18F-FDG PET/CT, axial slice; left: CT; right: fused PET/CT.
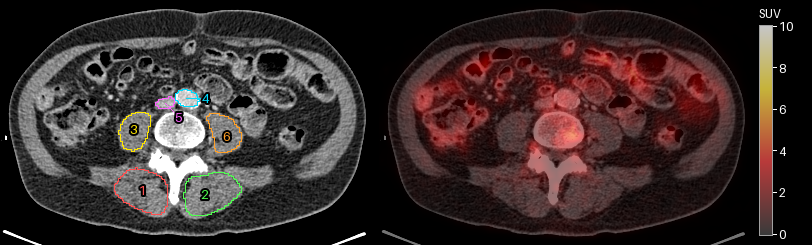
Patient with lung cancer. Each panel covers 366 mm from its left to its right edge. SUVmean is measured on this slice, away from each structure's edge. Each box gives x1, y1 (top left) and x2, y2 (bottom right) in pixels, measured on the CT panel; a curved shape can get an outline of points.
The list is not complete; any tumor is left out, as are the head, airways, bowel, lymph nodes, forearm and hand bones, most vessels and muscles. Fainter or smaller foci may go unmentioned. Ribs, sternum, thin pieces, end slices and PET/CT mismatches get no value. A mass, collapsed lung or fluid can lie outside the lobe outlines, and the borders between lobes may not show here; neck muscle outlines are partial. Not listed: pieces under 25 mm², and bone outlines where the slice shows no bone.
Abdominal level.
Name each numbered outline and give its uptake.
1: right deep back muscles, SUVmean 0.8
2: left deep back muscles, SUVmean 0.8
3: right psoas, SUVmean 0.8
4: aorta
5: inferior vena cava
6: left psoas, SUVmean 0.9
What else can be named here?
Vertebrae (parts of two levels): x1=154 y1=112 x2=204 y2=148 and x1=148 y1=150 x2=161 y2=166 and outline 163,156 175,169 179,169 188,159 197,166 196,171 186,172 182,176 174,203 169,198 171,178 167,172 157,169 158,161 and x1=192 y1=156 x2=207 y2=171; SUVmean 2.1 outside the focus
Focal uptake in the spine, at x1=186 y1=126 x2=198 y2=139: peak SUV 4.6 in this picture.